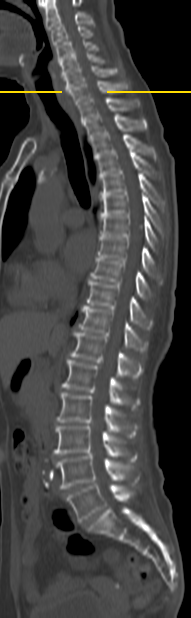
Sagittal CT along the spine; the yellow line, broken over the vertebra, marks the level of the next picture.
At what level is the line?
The line crosses the C7 vertebral body.
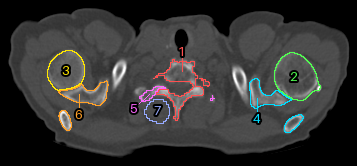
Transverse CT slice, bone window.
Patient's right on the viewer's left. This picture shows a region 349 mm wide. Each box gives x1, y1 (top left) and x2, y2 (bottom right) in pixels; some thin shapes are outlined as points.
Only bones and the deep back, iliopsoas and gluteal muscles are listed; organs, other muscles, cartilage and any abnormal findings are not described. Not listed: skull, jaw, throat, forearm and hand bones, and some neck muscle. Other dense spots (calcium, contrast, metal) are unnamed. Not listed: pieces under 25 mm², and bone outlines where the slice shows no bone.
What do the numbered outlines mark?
1: C7
2: left humerus
3: right humerus
4: left scapula
5: T1
6: right scapula
7: right paraspinal muscles
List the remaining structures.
Right rib 1: x1=135 y1=87 x2=145 y2=96
Left clavicle: x1=232 y1=65 x2=249 y2=103
Right clavicle: x1=111 y1=58 x2=126 y2=89
Left paraspinal muscles: x1=183 y1=99 x2=208 y2=125